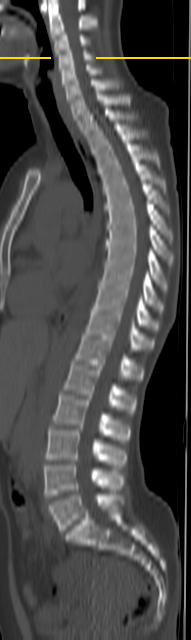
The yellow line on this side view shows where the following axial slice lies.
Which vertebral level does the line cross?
The slice is at C4.
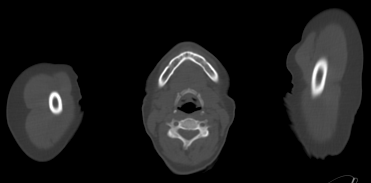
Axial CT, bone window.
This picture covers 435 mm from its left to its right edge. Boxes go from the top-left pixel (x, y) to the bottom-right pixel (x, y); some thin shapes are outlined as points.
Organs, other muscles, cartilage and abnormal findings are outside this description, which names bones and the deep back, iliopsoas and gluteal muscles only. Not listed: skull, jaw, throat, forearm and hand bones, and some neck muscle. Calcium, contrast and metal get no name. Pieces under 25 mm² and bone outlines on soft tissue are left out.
The C4 vertebra is at (166, 118) to (208, 149). Left humerus: (311, 57) to (327, 96). Right humerus at (48, 91) to (62, 114).